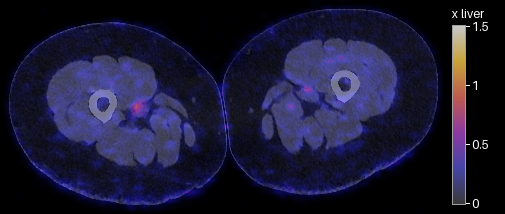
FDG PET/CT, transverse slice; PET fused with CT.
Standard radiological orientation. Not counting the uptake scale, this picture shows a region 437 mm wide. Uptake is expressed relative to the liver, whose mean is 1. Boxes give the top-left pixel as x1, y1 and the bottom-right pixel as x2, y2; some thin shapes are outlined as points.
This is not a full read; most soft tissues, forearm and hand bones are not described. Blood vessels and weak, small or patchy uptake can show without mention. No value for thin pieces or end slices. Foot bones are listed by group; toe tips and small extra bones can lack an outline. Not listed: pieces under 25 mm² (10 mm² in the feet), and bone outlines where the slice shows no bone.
The slice passes through the thighs.
The left femur is at x1=331 y1=69 x2=360 y2=101, mean uptake 0.1 times the liver's. The right femur is at x1=89 y1=88 x2=117 y2=121, mean uptake 0.2 times the liver's.